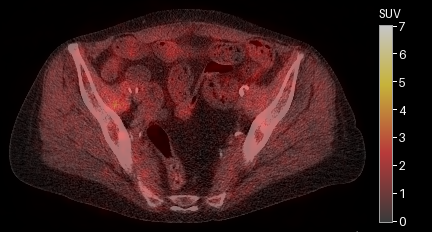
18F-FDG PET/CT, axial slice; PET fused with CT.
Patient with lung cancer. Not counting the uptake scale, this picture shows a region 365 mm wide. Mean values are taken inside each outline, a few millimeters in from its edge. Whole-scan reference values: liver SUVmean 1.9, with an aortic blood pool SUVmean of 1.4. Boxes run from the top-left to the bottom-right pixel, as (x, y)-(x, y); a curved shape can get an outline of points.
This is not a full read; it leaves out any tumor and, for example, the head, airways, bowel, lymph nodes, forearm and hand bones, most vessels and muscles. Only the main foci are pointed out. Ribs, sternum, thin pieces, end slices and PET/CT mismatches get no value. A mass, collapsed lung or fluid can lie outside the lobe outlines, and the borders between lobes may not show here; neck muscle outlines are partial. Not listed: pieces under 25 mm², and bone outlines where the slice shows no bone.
The slice passes through the pelvis.
| Structure | Location | Uptake |
|---|---|---|
| left iliac artery | (239, 85)-(248, 94) | - |
| right iliac artery | (128, 83)-(138, 91) | - |
| left iliac vein | (236, 99)-(242, 108) | - |
| right iliac vein | (133, 92)-(141, 102) | - |
| left gluteus maximus | outline (323, 136) (330, 143) (330, 151) (324, 158) (268, 182) (245, 198) (229, 199) (257, 169) | SUVmean 0.9 |
| right gluteus maximus | outline (45, 126) (130, 183) (144, 200) (144, 205) (129, 201) (118, 191) (99, 182) (51, 164) (43, 151) (42, 131) | SUVmean 0.8 |
| left gluteus medius | outline (317, 69) (324, 72) (330, 83) (332, 124) (329, 130) (324, 135) (303, 139) (268, 155) (285, 129) (310, 107) | SUVmean 1.1 |
| right gluteus medius | outline (51, 66) (58, 66) (71, 110) (107, 149) (107, 158) (94, 155) (75, 139) (46, 127) (42, 105) (46, 72) | SUVmean 1.1 |
| left gluteus minimus | outline (303, 65) (313, 68) (309, 98) (293, 121) (276, 131) (293, 104) (297, 75) | SUVmean 0.9 |
| right gluteus minimus | outline (65, 57) (70, 59) (79, 94) (98, 123) (98, 131) (72, 104) (63, 78) | SUVmean 1.1 |
| left iliopsoas | outline (291, 57) (292, 65) (275, 96) (258, 113) (246, 110) (243, 97) (248, 89) (272, 80) | SUVmean 1.7 |
| right iliopsoas | (89, 68)-(128, 111) | SUVmean 2.2 |
| left ilium | outline (297, 54) (302, 54) (302, 58) (289, 108) (252, 161) (245, 162) (243, 143) (251, 123) (276, 98) | SUVmean 1.5 |
| right ilium | outline (71, 43) (78, 45) (91, 82) (102, 101) (118, 115) (127, 131) (132, 159) (130, 171) (122, 167) (106, 142) (100, 123) (83, 101) (76, 63) (68, 50) | SUVmean 1.5 |
| sacrum | (168, 196)-(198, 210) and (139, 182)-(162, 205) and (206, 192)-(225, 207) | SUVmean 0.9 |